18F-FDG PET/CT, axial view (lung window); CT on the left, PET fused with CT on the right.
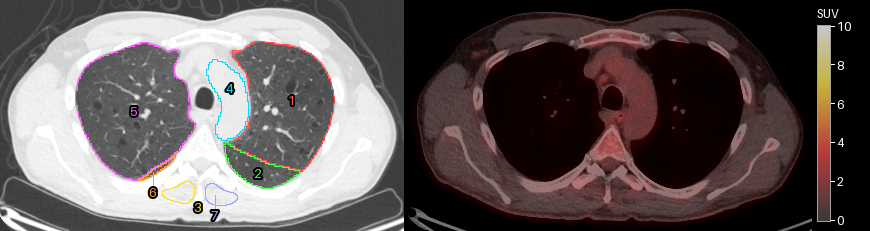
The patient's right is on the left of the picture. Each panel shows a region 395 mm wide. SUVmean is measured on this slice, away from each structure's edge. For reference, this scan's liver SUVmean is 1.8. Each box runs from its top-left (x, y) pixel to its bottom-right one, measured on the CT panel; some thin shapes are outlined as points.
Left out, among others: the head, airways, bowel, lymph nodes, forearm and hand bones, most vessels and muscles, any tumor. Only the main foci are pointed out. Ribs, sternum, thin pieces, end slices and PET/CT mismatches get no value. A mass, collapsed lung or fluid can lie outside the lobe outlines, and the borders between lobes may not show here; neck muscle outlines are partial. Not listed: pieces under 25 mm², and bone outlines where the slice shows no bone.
Thoracic level.
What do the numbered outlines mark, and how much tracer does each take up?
1: upper lobe of the left lung, mean SUV 0.3, well below the liver
2: lower lobe of the left lung, mean SUV 0.4, well below the liver
3: right paraspinal muscles, mean SUV 0.9
4: aorta, mean SUV 1.5, below the liver
5: upper lobe of the right lung, mean SUV 0.4, well below the liver
6: lower lobe of the right lung
7: left paraspinal muscles, mean SUV 0.8
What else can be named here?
Left scapula: outline (361, 138) (371, 143) (367, 149) (352, 154) (334, 180) (307, 196) (299, 198) (306, 190) (319, 187) (333, 178)
Right scapula: outline (41, 126) (51, 128) (64, 163) (88, 183) (101, 198) (101, 202) (97, 202) (86, 186) (60, 162) (52, 141) (37, 131)
Sternum: (173, 28) to (235, 45)
Vertebrae (parts of two levels): (182, 127) to (220, 160) and (165, 164) to (194, 187) and (204, 166) to (233, 189) and (196, 186) to (201, 201); mean SUV 2.1
Right ribs: (114, 40) to (135, 50) and (77, 52) to (97, 68) and (66, 89) to (73, 110) and (74, 125) to (87, 152) and outline (180, 154) (180, 165) (156, 186) (142, 190) (123, 190) (114, 182) (145, 181) (168, 168)
Left ribs: (262, 34) to (279, 42) and (302, 43) to (321, 58) and (333, 80) to (342, 103) and (322, 126) to (337, 153) and outline (221, 157) (233, 173) (255, 187) (275, 189) (297, 184) (278, 197) (241, 190) (220, 168) (218, 162)